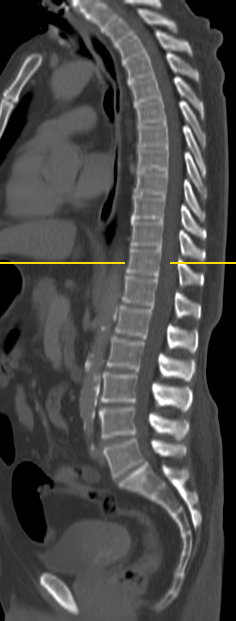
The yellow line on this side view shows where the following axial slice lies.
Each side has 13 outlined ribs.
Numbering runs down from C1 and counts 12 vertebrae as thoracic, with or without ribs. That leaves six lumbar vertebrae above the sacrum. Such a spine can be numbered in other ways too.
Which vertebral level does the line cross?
The line crosses the T12 vertebral body.
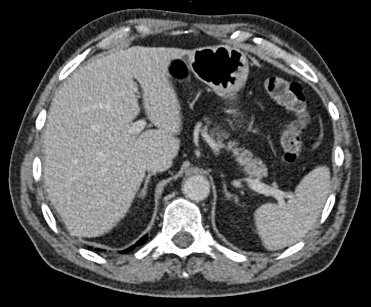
Axial CT, soft-tissue window.
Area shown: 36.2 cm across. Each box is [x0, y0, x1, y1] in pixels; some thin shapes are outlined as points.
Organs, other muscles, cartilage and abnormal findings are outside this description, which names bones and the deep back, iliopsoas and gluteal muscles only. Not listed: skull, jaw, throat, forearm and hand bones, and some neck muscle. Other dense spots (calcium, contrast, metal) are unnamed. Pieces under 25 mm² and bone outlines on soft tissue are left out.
Anatomy:
T12 vertebra: [153, 200, 213, 257]
Left 7th rib: [293, 61, 315, 80]
Left 8th rib: [329, 102, 337, 118]
Left 9th rib: [335, 147, 342, 163]
Left 10th rib: [321, 195, 334, 221]
Left 11th rib: [278, 242, 303, 258]
Left 12th rib: [218, 246, 246, 260] and [205, 233, 212, 244]
Right 7th rib: [59, 53, 85, 78]
Right 8th rib: [36, 110, 45, 127]
Right 9th rib: [33, 158, 40, 178]
Right 10th rib: [42, 204, 55, 231]
Right 11th rib: [79, 248, 103, 261]
Right 12th rib: [135, 235, 161, 258]
Left deep back muscles: [189, 256, 251, 281]
Right deep back muscles: [112, 258, 178, 278]